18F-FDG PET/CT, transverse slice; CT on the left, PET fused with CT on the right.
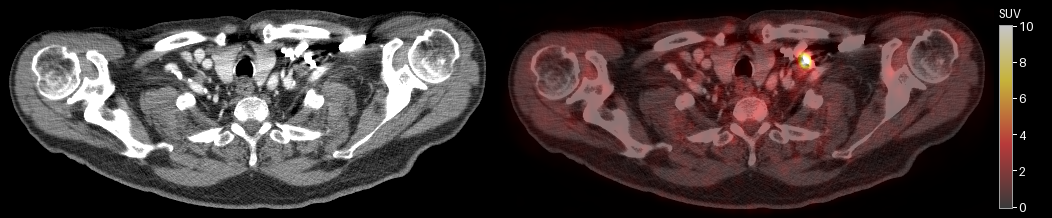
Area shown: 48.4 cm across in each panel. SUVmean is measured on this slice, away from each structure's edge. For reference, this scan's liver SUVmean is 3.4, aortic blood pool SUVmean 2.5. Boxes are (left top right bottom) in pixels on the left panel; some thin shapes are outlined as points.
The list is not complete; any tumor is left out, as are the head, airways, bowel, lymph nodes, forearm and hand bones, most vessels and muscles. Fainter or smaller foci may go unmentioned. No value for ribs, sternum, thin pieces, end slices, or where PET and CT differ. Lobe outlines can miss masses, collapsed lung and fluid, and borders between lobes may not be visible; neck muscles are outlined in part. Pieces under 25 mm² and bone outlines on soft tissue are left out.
The slice passes through the thoracic inlet.
On this slice:
- Left lobe of the thyroid: (253 51 274 85); mean SUV 1.5, below the liver
- Right lobe of the thyroid: (212 48 239 82); mean SUV 1.8, below the liver
- Left paraspinal muscles: (259 139 290 166); mean SUV 0.9
- Right paraspinal muscles: (213 140 247 167); mean SUV 1.1
- Left clavicle: (264 24 328 42); mean SUV 1.1
- Right clavicle: (155 32 224 50); mean SUV 0.8
- Left humerus: (408 29 458 82); mean SUV 0.7
- Right humerus: (32 45 80 99); mean SUV 0.8
- Left scapula: outline 395,38 402,42 392,55 392,64 395,67 407,64 427,87 413,89 407,104 365,143 349,157 337,158 333,153 345,153 368,135 384,116 384,102 390,89 382,73 382,46; mean SUV 1.1
- Right scapula: outline 92,50 105,59 113,87 104,100 104,106 110,111 113,110 111,107 123,106 127,117 134,114 132,137 149,146 159,141 162,145 160,151 150,150 143,157 127,154 124,144 114,134 85,118 82,101 67,102 83,78 93,79 98,75 96,65 86,55; mean SUV 1.1
- Vertebrae (parts of two levels): (234 97 269 119) and (231 123 244 132) and (259 123 270 132) and (270 130 287 142) and (214 131 233 146) and (250 142 255 164); mean SUV 2.2
- Right ribs: (176 93 193 109) and (188 126 223 141)
- Left ribs: (307 90 322 107) and (274 122 321 139)
A focus of increased uptake lies in the lower neck or upper chest, left of the midline, at (299 52 312 69); peak above the display maximum of SUV 10.